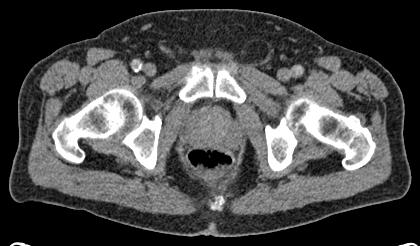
CT, axial slice, soft-tissue window.
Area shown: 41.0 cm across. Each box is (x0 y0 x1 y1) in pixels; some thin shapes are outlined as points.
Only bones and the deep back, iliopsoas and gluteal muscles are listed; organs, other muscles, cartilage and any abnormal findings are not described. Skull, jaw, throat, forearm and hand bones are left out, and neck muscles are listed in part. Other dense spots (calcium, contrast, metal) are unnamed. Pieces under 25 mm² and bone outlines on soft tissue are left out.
Pelvis.
Labeled structures:
Left ischium: (266 121 296 170)
Left pubic bone: (215 69 245 102)
Right acetabulum and ischium: (123 115 160 168)
Right pubic bone: (180 66 213 102)
Coccyx or lowest sacrum: (212 197 222 208)
Left femur: (285 97 375 169)
Right femur: (53 88 142 162)
Left gluteus maximus: (234 163 385 214)
Right gluteus maximus: (34 155 191 213)
Left iliopsoas: (306 72 342 108)
Right iliopsoas: (98 60 130 83)